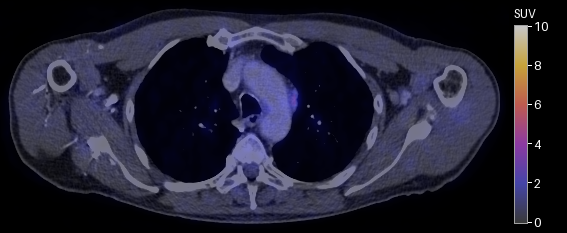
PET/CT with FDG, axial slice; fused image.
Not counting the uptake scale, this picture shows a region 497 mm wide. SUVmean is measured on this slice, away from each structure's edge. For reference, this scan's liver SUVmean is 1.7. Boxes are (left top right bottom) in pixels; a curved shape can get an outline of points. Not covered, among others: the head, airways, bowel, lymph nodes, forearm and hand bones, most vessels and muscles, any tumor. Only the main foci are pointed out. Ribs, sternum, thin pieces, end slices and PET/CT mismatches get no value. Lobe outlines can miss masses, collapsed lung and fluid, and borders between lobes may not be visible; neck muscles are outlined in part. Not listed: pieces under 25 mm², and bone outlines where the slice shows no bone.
Chest.
Left lower lobe (274 140 345 180): SUVmean 0.3, well below the liver. Right lower lobe: outline 231,147 220,169 204,180 183,181 166,172 197,167. The left upper lobe is at (263 45 371 163), SUVmean 0.3, well below the liver. Right upper lobe, (135 39 239 172), SUVmean 0.3, well below the liver. The aorta is at (245 64 291 141), SUVmean 1.3, below the liver. Left deep back muscles, (258 187 291 206), SUVmean 0.7. Right deep back muscles (211 187 248 206): SUVmean 0.7. Left humerus (433 65 466 108): SUVmean 0.4. The right humerus is at (47 59 76 91), SUVmean 0.3. Left scapula, outline 427,106 435,113 428,133 411,142 388,170 347,194 351,187 367,182 396,158 408,131 426,116, SUVmean 0.5. Right scapula outline 100,135 133,178 147,186 157,187 157,190 151,191 131,182 106,154 94,157 88,141 90,137: SUVmean 0.4. The sternum is at (226 27 286 48). Vertebrae (parts of two levels), (232 134 267 163) and (217 167 245 192) and (257 167 285 189) and (248 185 256 207), SUVmean 1.2. Right ribs at (149 40 177 67) and (128 100 133 121) and (135 147 148 167) and outline 229,156 234,168 217,185 190,190 174,190 166,186 166,182 188,184 210,179 225,168. Left ribs at (340 47 364 78) and (374 96 381 113) and (366 128 376 149) and (266 158 304 186) and (314 167 354 187).